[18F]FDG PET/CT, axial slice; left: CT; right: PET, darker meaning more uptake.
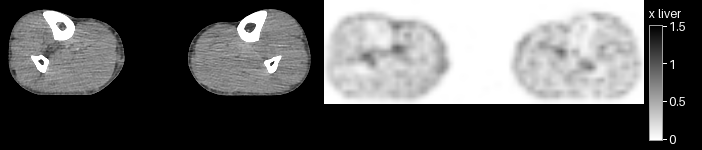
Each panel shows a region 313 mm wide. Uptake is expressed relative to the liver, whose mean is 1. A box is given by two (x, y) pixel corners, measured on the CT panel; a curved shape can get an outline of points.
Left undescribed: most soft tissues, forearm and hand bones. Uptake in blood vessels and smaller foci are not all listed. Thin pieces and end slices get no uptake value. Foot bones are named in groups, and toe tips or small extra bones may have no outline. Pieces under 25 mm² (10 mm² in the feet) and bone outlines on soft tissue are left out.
The slice passes through the lower legs.
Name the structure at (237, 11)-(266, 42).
Left tibia, mean uptake 0.2 times the liver's.
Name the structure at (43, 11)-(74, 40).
Right tibia, mean uptake 0.3 times the liver's.
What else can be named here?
Left fibula: (264, 56)-(280, 72)
Right fibula: (31, 55)-(48, 72)